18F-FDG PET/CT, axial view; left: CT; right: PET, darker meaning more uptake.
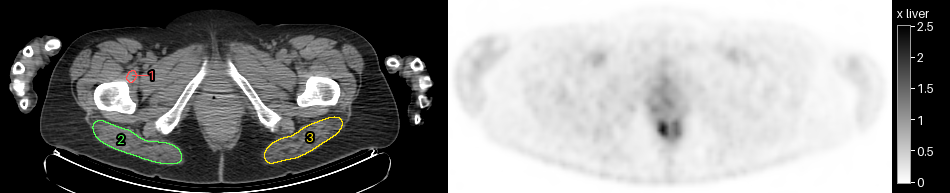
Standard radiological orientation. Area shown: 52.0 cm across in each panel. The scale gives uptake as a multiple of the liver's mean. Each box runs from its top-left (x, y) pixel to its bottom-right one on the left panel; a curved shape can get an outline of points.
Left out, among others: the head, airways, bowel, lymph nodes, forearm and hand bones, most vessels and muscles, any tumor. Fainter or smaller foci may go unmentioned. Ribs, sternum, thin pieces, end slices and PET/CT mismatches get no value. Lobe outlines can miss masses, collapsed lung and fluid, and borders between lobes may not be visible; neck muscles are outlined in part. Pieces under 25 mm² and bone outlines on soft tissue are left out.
The slice passes through the pelvis.
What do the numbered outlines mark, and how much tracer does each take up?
1: right iliopsoas
2: right gluteus maximus, mean uptake 0.3 times the liver's
3: left gluteus maximus, mean uptake 0.2 times the liver's
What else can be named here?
Left iliopsoas: (297, 67) to (306, 76)
Left inferior pubic (ischiopubic) ramus and ischium: outline (228, 62) (247, 81) (261, 102) (279, 117) (273, 130) (261, 122) (243, 90) (226, 72); mean uptake 0.3 times the liver's
Right inferior pubic (ischiopubic) ramus and ischium: outline (203, 67) (205, 74) (183, 106) (176, 124) (169, 132) (163, 133) (156, 127) (157, 120) (175, 105) (187, 85); mean uptake 0.4 times the liver's
Left femur: (298, 76) to (340, 106); mean uptake 0.2 times the liver's
Right femur: (94, 81) to (134, 113); mean uptake 0.4 times the liver's